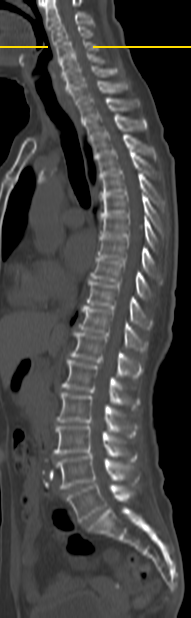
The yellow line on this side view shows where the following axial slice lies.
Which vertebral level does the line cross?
The line runs through the body of C4.
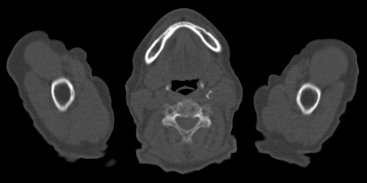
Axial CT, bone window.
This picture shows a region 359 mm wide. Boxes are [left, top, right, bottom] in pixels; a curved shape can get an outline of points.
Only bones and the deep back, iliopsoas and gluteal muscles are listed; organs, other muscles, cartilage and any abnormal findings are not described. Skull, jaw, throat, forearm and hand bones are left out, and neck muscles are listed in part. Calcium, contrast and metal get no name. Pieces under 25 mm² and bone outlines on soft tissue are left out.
| Structure | Location |
|---|---|
| C4 vertebra | [162, 101, 212, 142] |
| left humerus | [296, 83, 320, 116] |
| right humerus | [51, 77, 74, 112] |